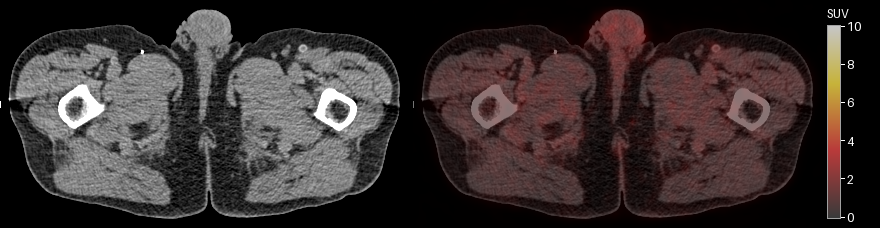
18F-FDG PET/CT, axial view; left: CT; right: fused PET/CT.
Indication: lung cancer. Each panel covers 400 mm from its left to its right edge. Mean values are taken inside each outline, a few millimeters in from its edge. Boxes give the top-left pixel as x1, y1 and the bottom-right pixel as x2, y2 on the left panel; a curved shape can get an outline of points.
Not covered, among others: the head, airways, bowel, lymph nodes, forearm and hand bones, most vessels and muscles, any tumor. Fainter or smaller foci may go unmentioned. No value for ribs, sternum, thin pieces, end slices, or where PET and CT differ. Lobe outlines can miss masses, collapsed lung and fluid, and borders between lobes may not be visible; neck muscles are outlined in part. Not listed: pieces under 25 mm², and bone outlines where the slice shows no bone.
Level of the upper thighs, below the pelvic bones.
On this slice:
Left gluteus maximus: x1=254 y1=140 x2=351 y2=199; SUVmean 0.7
Right gluteus maximus: x1=60 y1=140 x2=165 y2=199; SUVmean 0.6
Left femur: x1=314 y1=88 x2=356 y2=130; SUVmean 0.7
Right femur: x1=58 y1=84 x2=104 y2=128; SUVmean 0.8